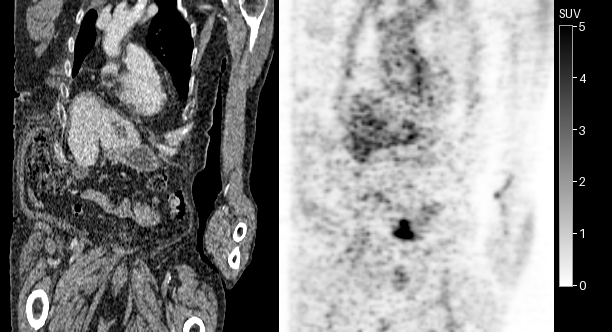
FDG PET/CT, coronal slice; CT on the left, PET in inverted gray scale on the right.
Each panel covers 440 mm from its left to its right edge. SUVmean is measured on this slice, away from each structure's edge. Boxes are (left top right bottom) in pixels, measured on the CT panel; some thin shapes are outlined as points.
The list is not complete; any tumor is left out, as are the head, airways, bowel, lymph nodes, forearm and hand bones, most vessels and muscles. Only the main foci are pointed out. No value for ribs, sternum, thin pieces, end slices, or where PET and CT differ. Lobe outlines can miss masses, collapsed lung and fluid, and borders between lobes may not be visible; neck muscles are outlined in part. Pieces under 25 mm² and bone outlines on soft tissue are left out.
The plane lies in the front part of the trunk.
Gallbladder (74 167 88 177): SUVmean about 1.8. Liver, (67 94 140 166), SUVmean about 2.9. Right middle lobe: (72 73 76 76). Left upper lobe (146 0 191 97): SUVmean about 0.8. The right upper lobe is at (72 9 96 72), SUVmean about 0.6. Stomach, (117 144 157 170) and (109 154 113 158), SUVmean about 1.6. The right atrium is at (100 64 110 74). The right ventricle is at (115 56 166 113), SUVmean about 2.2. Aorta (103 8 141 55): SUVmean about 2.1. Right iliac or femoral artery: (70 238 76 247). Right iliac or femoral vein at (76 242 82 250). The pulmonary artery is at (126 43 146 59), SUVmean about 2.9. Left femur at (183 319 204 331). The right femur is at (26 287 47 329), SUVmean about 0.7. Left humerus, (238 0 266 48), SUVmean about 0.8. Left scapula at (221 0 226 1). Right ribs: (77 11 82 23) and (68 38 73 52) and (64 62 70 76) and (60 84 67 95) and (57 103 66 121). Left ribs at (177 0 186 18) and (191 24 194 37) and (191 49 195 63) and (189 77 192 91) and (182 103 192 117).
Further areas of uptake in the abdomen or pelvis: (115 219 133 237); peak over SUV 5, where the scale ends.